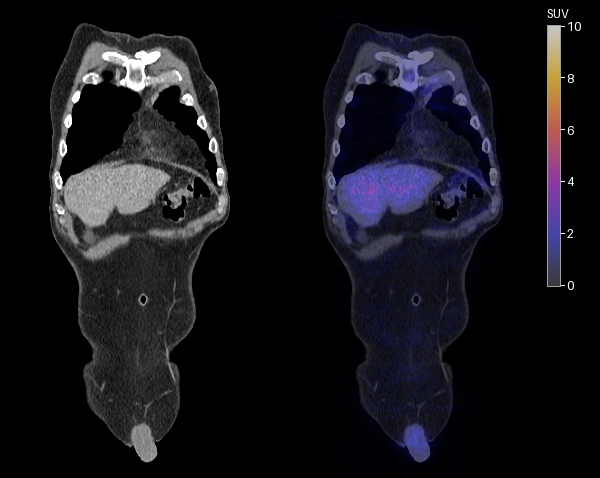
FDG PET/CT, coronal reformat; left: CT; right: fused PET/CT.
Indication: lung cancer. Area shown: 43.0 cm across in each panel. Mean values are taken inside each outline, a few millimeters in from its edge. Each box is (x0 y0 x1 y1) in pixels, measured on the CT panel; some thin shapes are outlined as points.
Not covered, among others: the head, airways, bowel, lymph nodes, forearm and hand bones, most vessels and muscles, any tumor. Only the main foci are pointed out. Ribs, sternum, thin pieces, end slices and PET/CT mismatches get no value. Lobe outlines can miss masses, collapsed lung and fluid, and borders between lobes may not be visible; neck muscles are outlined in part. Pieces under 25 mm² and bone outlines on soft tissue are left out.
The plane lies in the front part of the trunk.
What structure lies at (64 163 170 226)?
Liver, SUVmean about 1.9.
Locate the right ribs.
At (84 73 97 83) and (73 92 79 102) and (65 116 71 126) and (61 141 66 155) and (54 172 61 188).
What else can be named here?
Right lower lobe: (61 172 68 181)
Left ribs: (175 71 180 80) and (176 94 191 106) and (197 116 204 128) and (208 139 215 151) and (216 169 222 173)
Right middle lobe: (61 112 129 173); SUVmean about 0.3, well below the liver
Right upper lobe: (73 84 137 115); SUVmean about 0.3, well below the liver
Sternum: (125 52 145 89)
Left upper lobe: outline 172,88 177,92 177,95 173,97 174,100 178,105 192,109 196,118 194,125 203,131 207,139 206,149 214,156 215,161 215,181 212,179 210,171 205,164 207,157 202,153 197,141 189,134 182,132 175,125 176,122 173,119 169,121 155,108 155,103 160,97; SUVmean about 0.4, well below the liver